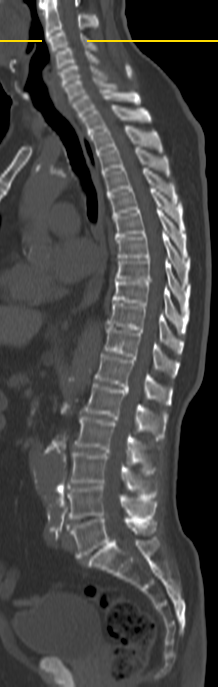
The yellow line on this side view shows where the following axial slice lies.
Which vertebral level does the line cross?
The slice is at C3.
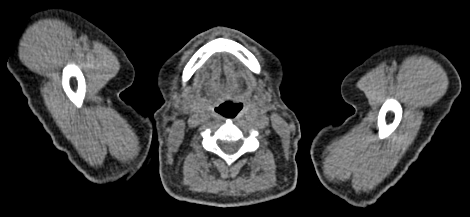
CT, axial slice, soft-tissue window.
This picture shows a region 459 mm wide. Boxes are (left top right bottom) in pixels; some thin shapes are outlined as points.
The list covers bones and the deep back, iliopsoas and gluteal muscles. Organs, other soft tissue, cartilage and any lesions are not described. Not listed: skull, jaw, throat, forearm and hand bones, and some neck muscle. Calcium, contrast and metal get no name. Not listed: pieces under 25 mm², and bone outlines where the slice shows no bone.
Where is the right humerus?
At (62 62 85 107).
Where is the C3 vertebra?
At (201 120 257 163).
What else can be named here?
Left humerus: (378 98 401 139)